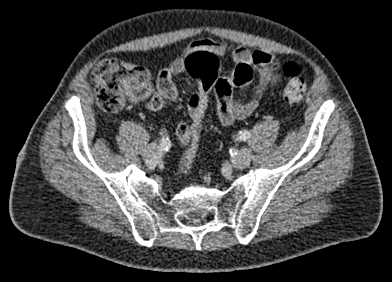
Transverse CT slice, soft-tissue window.
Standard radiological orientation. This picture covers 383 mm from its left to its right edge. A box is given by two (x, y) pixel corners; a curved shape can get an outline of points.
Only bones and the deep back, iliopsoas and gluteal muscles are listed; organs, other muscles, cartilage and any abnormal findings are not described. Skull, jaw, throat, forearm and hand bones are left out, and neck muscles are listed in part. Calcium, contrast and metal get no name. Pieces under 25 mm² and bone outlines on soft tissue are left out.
The slice passes through the pelvis.
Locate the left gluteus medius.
Outline (343, 126) (350, 130) (351, 136) (350, 165) (344, 178) (330, 188) (268, 214) (269, 204) (286, 184) (316, 167) (328, 155).
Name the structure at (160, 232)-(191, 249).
Right deep back muscles.
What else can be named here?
Right gluteus maximus: (75, 209)-(128, 238)
Right iliopsoas: (86, 116)-(148, 171)
Sacrum: (128, 167)-(251, 248)
Left gluteus maximus: (263, 199)-(330, 235)
Right ilium: outline (72, 96) (79, 99) (85, 121) (86, 145) (94, 160) (103, 169) (114, 173) (134, 166) (125, 180) (131, 195) (150, 213) (156, 232) (150, 246) (137, 242) (131, 221) (111, 190) (75, 154) (72, 146) (74, 119) (66, 108) (66, 102)
Left iliopsoas: (246, 101)-(320, 166)
Right gluteus medius: outline (47, 132) (56, 133) (57, 145) (66, 160) (113, 198) (120, 217) (98, 211) (64, 194) (44, 177) (40, 146)
Left ilium: outline (329, 99) (333, 102) (333, 111) (325, 121) (316, 152) (282, 179) (260, 215) (253, 237) (247, 243) (241, 243) (235, 227) (251, 191) (252, 173) (258, 169) (276, 169) (288, 161) (305, 143) (321, 106)
Left deep back muscles: (204, 232)-(233, 249)
Right gluteus minimus: outline (63, 116) (70, 121) (74, 154) (88, 172) (78, 168) (66, 157) (61, 141) (60, 122)
Left gluteus minimus: outline (332, 112) (339, 116) (339, 125) (330, 145) (313, 165) (304, 171) (295, 172) (317, 152) (326, 121)